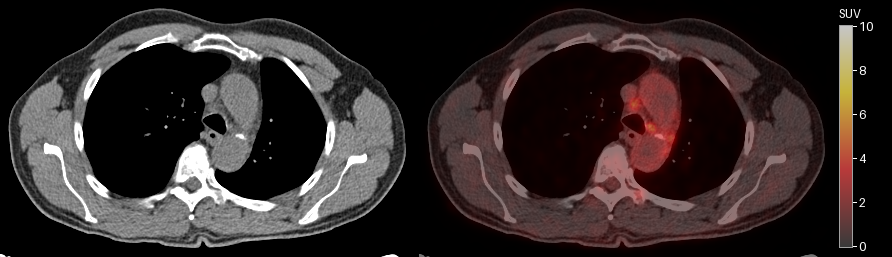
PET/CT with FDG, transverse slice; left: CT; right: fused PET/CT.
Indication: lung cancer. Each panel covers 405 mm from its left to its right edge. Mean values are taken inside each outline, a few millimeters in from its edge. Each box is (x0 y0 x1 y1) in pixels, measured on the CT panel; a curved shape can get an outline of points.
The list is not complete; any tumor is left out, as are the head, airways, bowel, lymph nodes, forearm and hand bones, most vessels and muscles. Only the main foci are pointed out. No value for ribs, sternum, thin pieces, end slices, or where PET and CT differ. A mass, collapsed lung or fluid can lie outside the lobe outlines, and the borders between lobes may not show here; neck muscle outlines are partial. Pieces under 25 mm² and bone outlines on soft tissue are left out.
Chest.
Outlined structures:
- Lower lobe of the left lung: (218 175 243 196)
- Lower lobe of the right lung: (101 175 169 196)
- Upper lobe of the left lung: (230 60 325 199); mean SUV 0.5
- Upper lobe of the right lung: (84 45 228 184); mean SUV 0.4
- Aorta: (221 74 258 127) and (213 135 249 171); mean SUV 2.0
- Left paraspinal muscles: (196 200 234 225); mean SUV 0.8
- Right paraspinal muscles: (156 199 186 227); mean SUV 0.7
- Left scapula: outline 362,154 366,155 366,159 348,167 338,188 320,204 318,215 301,223 299,220 306,212 337,185 349,157
- Right scapula: outline 47,143 61,150 65,176 96,221 86,218 82,202 65,182 60,159 53,153 45,152 44,146
- Sternum: (192 35 247 59)
- Vertebra: (173 148 225 210); mean SUV 1.4
- Right ribs: (136 37 164 50) and (84 69 98 99) and (75 123 83 150) and (87 175 107 196)
- Left ribs: (284 58 309 88) and (326 122 334 154) and outline 210,170 213,171 216,181 231,193 244,199 272,203 272,207 258,210 236,204 209,183 and (299 171 320 194)
A focus of increased uptake lies in the chest, left of the midline, next to the aorta, at (210 98 220 110); SUV up to 4.7 here. Focal uptake in the chest, left of the midline, next to the upper lobe of the left lung and the aorta, at (250 133 256 142): SUV up to 4.1 here.